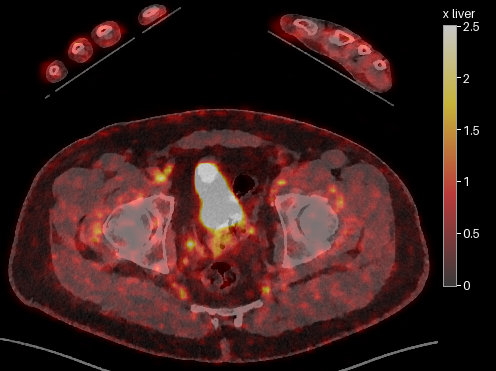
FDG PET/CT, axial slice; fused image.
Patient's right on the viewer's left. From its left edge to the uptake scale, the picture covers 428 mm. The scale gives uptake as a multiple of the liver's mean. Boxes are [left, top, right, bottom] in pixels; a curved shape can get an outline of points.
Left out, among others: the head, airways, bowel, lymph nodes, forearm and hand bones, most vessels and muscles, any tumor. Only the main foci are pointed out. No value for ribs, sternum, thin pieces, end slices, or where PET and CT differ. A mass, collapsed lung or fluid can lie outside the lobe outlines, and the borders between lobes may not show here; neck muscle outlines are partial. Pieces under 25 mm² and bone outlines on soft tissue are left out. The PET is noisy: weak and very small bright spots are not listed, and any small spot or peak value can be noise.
Pelvis.
| Structure | Location | Uptake |
|---|---|---|
| urinary bladder | [198, 157, 215, 183] | peak over 2.5 x liver, where the scale ends |
| left external iliac or femoral artery | [281, 166, 294, 177] | - |
| right external iliac or femoral artery | [147, 166, 160, 177] | - |
| left external iliac or femoral vein | [270, 174, 286, 194] | - |
| right external iliac or femoral vein | [157, 175, 171, 190] | - |
| left gluteus maximus | [247, 254, 389, 333] | mean uptake 0.3 times the liver's |
| right gluteus maximus | [60, 261, 202, 336] | mean uptake 0.3 times the liver's |
| left gluteus medius | [344, 189, 386, 268] | mean uptake 0.4 times the liver's |
| right gluteus medius | [52, 198, 91, 265] | mean uptake 0.5 times the liver's |
| left gluteus minimus | [330, 206, 359, 259] | mean uptake 0.5 times the liver's |
| right gluteus minimus | outline 84,223 88,223 92,239 111,252 112,257 104,256 83,244 81,229 | - |
| left iliopsoas | [287, 160, 332, 191] | mean uptake 0.4 times the liver's |
| right iliopsoas | [116, 163, 154, 193] | mean uptake 0.4 times the liver's |
| left ilium and acetabulum | [274, 193, 330, 267] | mean uptake 0.3 times the liver's |
| right hip bone around the acetabulum | [118, 194, 174, 273] | mean uptake 0.5 times the liver's |
| sacrum | [191, 302, 261, 315] and [234, 316, 241, 327] and [211, 319, 217, 325] | - |
| left femur | [299, 202, 339, 242] | mean uptake 0.2 times the liver's |
| right femur | [101, 202, 152, 250] | mean uptake 0.2 times the liver's |
Increased uptake in or close to the urinary bladder lies at [195, 163, 242, 230]; peak over 2.5 x liver, where the scale ends. The bladder's area of uptake on PET is larger than its outline on the CT.